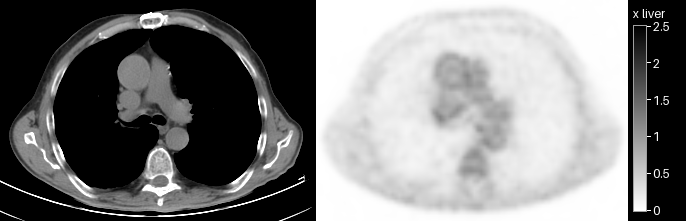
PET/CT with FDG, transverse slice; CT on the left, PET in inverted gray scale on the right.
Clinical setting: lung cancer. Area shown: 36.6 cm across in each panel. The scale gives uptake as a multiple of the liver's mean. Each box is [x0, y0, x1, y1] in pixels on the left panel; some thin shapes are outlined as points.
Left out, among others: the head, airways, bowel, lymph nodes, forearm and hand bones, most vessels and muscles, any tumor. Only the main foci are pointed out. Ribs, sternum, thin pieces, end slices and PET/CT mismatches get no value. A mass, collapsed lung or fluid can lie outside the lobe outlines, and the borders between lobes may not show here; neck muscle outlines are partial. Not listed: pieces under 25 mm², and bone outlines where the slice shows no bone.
Chest.
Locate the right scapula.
At [24, 132, 59, 168].
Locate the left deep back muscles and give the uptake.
At [166, 192, 195, 206]; mean uptake 0.5 times the liver's.
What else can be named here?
Right deep back muscles: [123, 193, 156, 207]; mean uptake 0.5 times the liver's
Right ribs: [52, 69, 64, 93] and [47, 114, 54, 132] and [53, 146, 64, 164] and [71, 177, 93, 196]
Sternum: [139, 13, 165, 28]
Right upper lobe: [54, 30, 150, 167]; mean uptake 0.2 times the liver's
Left ribs: [238, 54, 255, 76] and [258, 99, 266, 117] and [257, 135, 265, 155] and [226, 172, 251, 192]
Right lower lobe: [73, 125, 158, 188]; mean uptake 0.2 times the liver's
Left scapula: [263, 133, 291, 168]
Left upper lobe: [151, 26, 260, 139]; mean uptake 0.2 times the liver's
Left lower lobe: [174, 127, 257, 184]; mean uptake 0.2 times the liver's
Aorta: [118, 54, 149, 88] and [165, 127, 189, 151]; mean uptake 0.8 times the liver's
Vertebrae (parts of two levels): [143, 149, 180, 195] and [158, 198, 162, 204]; mean uptake 1.0 times the liver's
Pulmonary artery: [146, 60, 188, 122]; mean uptake 0.9 times the liver's